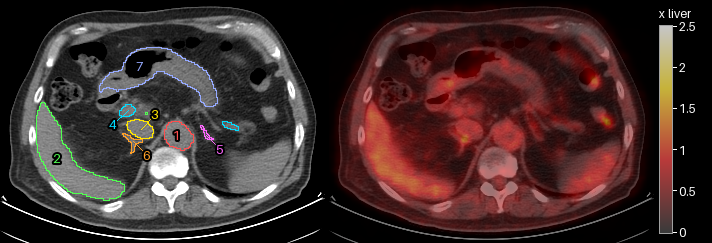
[18F]FDG PET/CT, axial view; CT on the left, PET fused with CT on the right.
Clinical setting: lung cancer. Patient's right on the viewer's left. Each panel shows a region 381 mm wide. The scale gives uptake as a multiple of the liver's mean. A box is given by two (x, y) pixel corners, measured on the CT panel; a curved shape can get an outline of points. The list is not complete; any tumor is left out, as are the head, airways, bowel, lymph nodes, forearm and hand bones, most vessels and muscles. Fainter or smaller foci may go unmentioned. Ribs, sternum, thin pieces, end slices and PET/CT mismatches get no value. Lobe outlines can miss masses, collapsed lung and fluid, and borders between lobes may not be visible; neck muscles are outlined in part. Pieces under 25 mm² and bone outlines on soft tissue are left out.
Abdominal level.
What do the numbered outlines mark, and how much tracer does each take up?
1: aorta, mean uptake 0.8 times the liver's
2: liver, here 1.1 times the whole liver's mean
3: inferior vena cava, mean uptake 0.8 times the liver's
4: portal and splenic vein
5: left adrenal gland
6: right adrenal gland
7: stomach, mean uptake 0.6 times the liver's
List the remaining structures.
Pancreas: (237, 121)-(253, 130)
Spleen: (230, 140)-(290, 192); mean uptake 0.7 times the liver's
Left deep back muscles: (176, 192)-(226, 216); mean uptake 0.4 times the liver's
Right deep back muscles: (120, 193)-(166, 216); mean uptake 0.4 times the liver's
Vertebrae (parts of two levels): (151, 158)-(187, 178) and (178, 182)-(186, 186) and (152, 183)-(161, 189) and outline (178, 187) (187, 188) (174, 198) (172, 211) (170, 212) (167, 198) (156, 194) (153, 190) (164, 189) (170, 192)
Right ribs: (34, 87)-(42, 102) and (29, 127)-(34, 144) and (50, 182)-(75, 201) and (102, 198)-(130, 211)
Left ribs: (288, 82)-(295, 98) and (296, 125)-(303, 147) and (249, 185)-(275, 200) and (203, 190)-(219, 201)